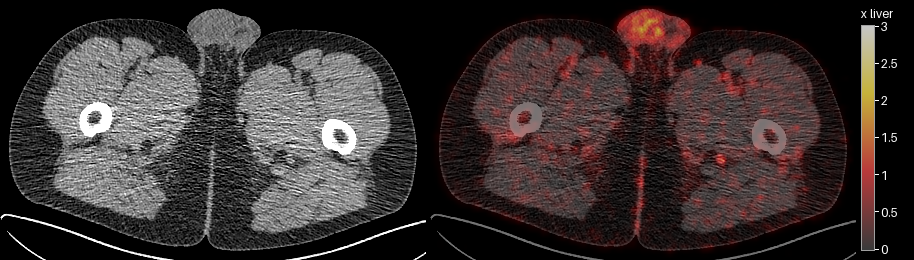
18F-FDG PET/CT, axial slice; left: CT; right: fused PET/CT.
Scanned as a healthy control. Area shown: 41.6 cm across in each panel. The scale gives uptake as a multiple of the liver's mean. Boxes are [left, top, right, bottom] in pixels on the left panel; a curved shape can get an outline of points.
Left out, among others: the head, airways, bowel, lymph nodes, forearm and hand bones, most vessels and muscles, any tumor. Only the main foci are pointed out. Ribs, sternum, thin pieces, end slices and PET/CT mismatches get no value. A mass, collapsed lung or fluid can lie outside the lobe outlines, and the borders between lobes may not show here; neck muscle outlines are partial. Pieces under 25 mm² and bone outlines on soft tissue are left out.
Upper thighs.
| Structure | Location | Uptake |
|---|---|---|
| left gluteus maximus | [257, 164, 367, 229] | mean uptake 0.2 times the liver's |
| right gluteus maximus | [61, 150, 161, 214] | mean uptake 0.2 times the liver's |
| left femur | [322, 118, 356, 154] | mean uptake 0.2 times the liver's |
| right femur | [79, 102, 111, 136] | mean uptake 0.3 times the liver's |